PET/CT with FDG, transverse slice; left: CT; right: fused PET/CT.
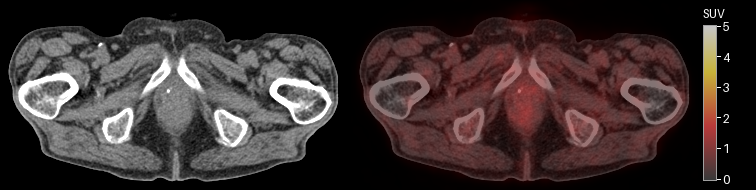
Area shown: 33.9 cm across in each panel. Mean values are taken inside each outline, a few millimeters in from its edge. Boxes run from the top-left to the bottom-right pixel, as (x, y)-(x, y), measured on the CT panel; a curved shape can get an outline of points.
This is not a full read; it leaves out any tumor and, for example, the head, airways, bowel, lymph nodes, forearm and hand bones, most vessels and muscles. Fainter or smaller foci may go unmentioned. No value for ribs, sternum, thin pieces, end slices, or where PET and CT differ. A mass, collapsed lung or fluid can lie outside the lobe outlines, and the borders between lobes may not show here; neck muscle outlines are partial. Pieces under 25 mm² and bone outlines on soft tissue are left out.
The slice passes through the pelvis.
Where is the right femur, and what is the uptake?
At (18, 73)-(78, 119); mean SUV 0.3.
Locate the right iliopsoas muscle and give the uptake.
At (66, 59)-(83, 75); mean SUV 0.6.
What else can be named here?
Left femur: (269, 77)-(330, 124); mean SUV 0.3
Left iliopsoas muscle: (266, 62)-(285, 77); mean SUV 0.5
Left ischium: (214, 110)-(246, 146); mean SUV 0.7
Right ischium: (103, 108)-(133, 143); mean SUV 0.7
Right gluteus maximus: (43, 122)-(157, 169); mean SUV 0.5
Right pubis: outline (164, 58) (170, 64) (170, 71) (157, 86) (143, 94) (144, 87) (149, 83)
Left gluteus maximus: (194, 128)-(305, 169); mean SUV 0.5
Left pubis: (177, 56)-(202, 92)